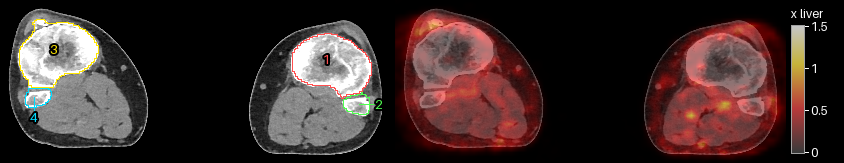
18F-FDG PET/CT, axial view; CT on the left, PET fused with CT on the right.
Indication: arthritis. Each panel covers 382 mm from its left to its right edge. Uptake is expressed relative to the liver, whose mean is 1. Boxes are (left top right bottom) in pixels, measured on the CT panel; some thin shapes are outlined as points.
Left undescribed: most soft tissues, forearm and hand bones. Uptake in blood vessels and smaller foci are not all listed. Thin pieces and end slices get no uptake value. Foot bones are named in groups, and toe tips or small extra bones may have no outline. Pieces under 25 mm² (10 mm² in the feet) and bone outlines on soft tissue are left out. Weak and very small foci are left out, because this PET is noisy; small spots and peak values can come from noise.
At or near the knees.
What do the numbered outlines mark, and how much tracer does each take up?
1: left tibia, mean uptake 0.1 times the liver's
2: left fibula, mean uptake 0.3 times the liver's
3: right tibia, mean uptake 0.2 times the liver's
4: right fibula, mean uptake 0.3 times the liver's